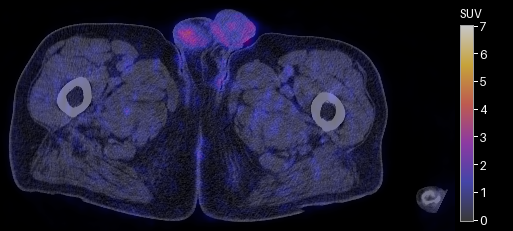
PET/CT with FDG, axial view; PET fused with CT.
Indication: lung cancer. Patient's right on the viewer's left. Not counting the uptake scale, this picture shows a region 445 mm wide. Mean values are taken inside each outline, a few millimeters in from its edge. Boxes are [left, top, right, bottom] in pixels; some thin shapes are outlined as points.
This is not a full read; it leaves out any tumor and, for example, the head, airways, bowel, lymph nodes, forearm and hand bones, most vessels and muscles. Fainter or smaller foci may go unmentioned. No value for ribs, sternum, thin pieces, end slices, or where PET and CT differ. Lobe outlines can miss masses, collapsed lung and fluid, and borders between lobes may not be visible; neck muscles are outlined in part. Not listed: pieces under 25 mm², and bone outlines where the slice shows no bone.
Upper thighs.
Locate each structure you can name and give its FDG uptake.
| Structure | Location | Uptake |
|---|---|---|
| left gluteus maximus | [261, 146, 346, 199] | SUVmean 0.6 |
| right gluteus maximus | [45, 140, 143, 196] | SUVmean 0.4 |
| left femur | [311, 92, 344, 131] | SUVmean 0.4 |
| right femur | [57, 76, 91, 117] | SUVmean 0.5 |